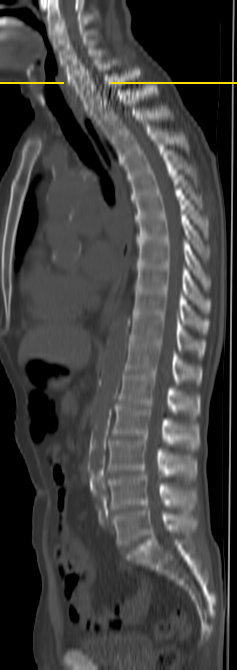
The yellow line on this side view shows where the following axial slice lies.
Level: C6.
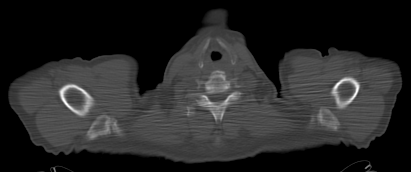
CT, axial slice, bone window.
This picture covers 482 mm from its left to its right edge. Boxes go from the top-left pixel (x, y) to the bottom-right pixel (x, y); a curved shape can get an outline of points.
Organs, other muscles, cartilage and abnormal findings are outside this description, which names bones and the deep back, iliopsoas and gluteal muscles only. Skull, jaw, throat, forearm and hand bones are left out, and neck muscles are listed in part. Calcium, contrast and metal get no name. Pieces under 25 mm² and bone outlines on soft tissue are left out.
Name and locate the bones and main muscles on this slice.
Anatomy:
C6 vertebra: (197, 72) to (240, 92)
Part of C7: outline (233, 92) (241, 94) (225, 108) (218, 121) (209, 109) (198, 105) (194, 97) (187, 96) (198, 93) (211, 102) (220, 103)
Part of T1: (187, 108) to (192, 114)
Right clavicle: (111, 119) to (120, 132)
Left humerus: (331, 76) to (359, 109)
Right humerus: (59, 83) to (94, 116)
Left scapula: (318, 109) to (338, 129)
Right scapula: (88, 115) to (110, 138)
Left deep back muscles: (223, 106) to (244, 135)
Right deep back muscles: (190, 111) to (211, 135)